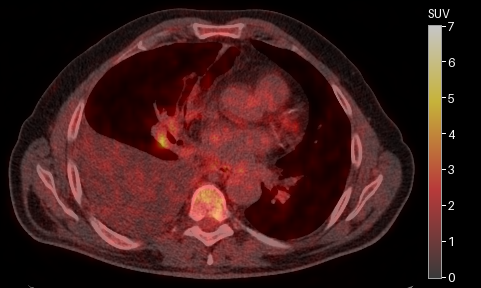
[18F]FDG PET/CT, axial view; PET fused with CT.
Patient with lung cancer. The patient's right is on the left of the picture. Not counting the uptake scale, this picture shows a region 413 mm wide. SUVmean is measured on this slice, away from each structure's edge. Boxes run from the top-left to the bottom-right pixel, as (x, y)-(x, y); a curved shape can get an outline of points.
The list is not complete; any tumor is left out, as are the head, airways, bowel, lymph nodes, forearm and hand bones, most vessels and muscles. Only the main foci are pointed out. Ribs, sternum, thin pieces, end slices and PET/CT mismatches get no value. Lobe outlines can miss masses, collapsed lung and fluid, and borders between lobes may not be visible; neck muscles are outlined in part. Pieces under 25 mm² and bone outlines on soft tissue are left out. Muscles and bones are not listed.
The slice passes through the chest.
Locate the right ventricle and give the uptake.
At (254, 73)-(288, 107); mean SUV 1.5.
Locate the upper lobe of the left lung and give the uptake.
Outline (254, 42) (290, 51) (321, 74) (349, 122) (349, 164) (330, 158) (308, 158) (285, 165) (277, 162) (292, 153) (305, 136) (310, 124) (310, 99) (302, 83) (257, 49); mean SUV 0.6.
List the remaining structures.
Left atrium: (203, 125)-(270, 164); mean SUV 1.6
Aorta: (226, 173)-(261, 206) and (219, 86)-(253, 118); mean SUV 1.7
There is a focus of increased uptake in the chest, right of the midline (SUV up to 4.7 here), at (158, 134)-(167, 147).